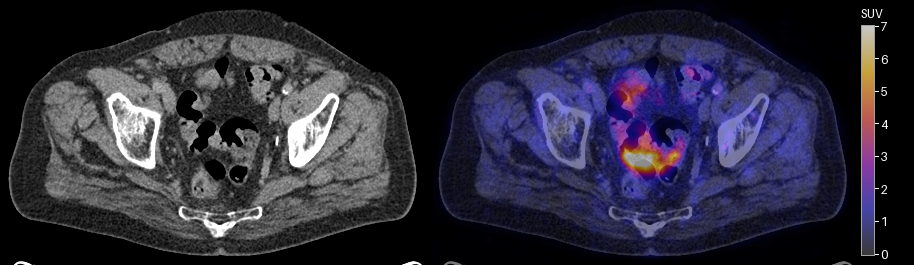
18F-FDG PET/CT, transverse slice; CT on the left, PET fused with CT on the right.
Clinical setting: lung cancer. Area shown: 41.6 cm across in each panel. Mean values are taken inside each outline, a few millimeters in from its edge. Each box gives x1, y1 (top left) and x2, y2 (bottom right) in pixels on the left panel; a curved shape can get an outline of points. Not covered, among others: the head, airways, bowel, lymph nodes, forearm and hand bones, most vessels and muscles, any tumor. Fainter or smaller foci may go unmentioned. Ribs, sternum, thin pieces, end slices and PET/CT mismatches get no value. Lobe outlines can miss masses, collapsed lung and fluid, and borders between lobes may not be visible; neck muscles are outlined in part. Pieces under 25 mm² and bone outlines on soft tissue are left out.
Pelvic level.
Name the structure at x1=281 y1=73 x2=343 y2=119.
Left iliopsoas muscle, mean SUV 0.8.
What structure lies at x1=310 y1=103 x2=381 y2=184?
Left gluteus medius, mean SUV 1.0.
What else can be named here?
Right iliac bone and acetabulum: x1=107 y1=93 x2=160 y2=169; mean SUV 0.8
Right iliopsoas muscle: x1=96 y1=70 x2=158 y2=109; mean SUV 1.0
Left external iliac vein: x1=268 y1=97 x2=280 y2=119
Left iliac bone: x1=287 y1=93 x2=338 y2=166; mean SUV 1.0
Sacrum: x1=179 y1=207 x2=261 y2=236; mean SUV 0.5
Right gluteus minimus: x1=79 y1=103 x2=121 y2=159; mean SUV 1.0
Left external iliac artery: x1=282 y1=83 x2=292 y2=93
Right external iliac or femoral artery: x1=152 y1=80 x2=164 y2=92
Right external iliac vein: x1=162 y1=88 x2=175 y2=110
Left gluteus maximus: x1=261 y1=179 x2=384 y2=232; mean SUV 0.6
Right gluteus maximus: x1=48 y1=168 x2=178 y2=232; mean SUV 0.5
Left gluteus minimus: outline 350,97 358,97 363,102 354,129 326,158 316,159 338,124 342,105; mean SUV 1.0
Right gluteus medius: x1=47 y1=110 x2=90 y2=169; mean SUV 0.8
There is also increased uptake at x1=194 y1=90 x2=204 y2=102 (SUV up to 4.4 here), outside the named organs. Uptake is also increased at x1=191 y1=143 x2=249 y2=172 (peak above the display maximum of SUV 7).